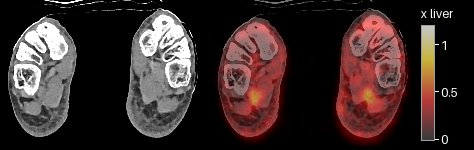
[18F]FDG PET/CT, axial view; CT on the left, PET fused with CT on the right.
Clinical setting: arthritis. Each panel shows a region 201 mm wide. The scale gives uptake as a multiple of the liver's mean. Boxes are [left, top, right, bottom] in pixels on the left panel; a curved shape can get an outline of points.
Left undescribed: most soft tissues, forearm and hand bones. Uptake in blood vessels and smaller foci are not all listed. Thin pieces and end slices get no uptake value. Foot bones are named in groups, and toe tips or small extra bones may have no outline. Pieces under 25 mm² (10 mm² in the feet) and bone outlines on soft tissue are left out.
The slice passes through the ankles or feet.
| Structure | Location | Uptake |
|---|---|---|
| left tarsal bones | [140, 14, 190, 87] | about 0.2 x liver |
| right tarsal bones | [14, 22, 67, 91] | about 0.1 x liver |